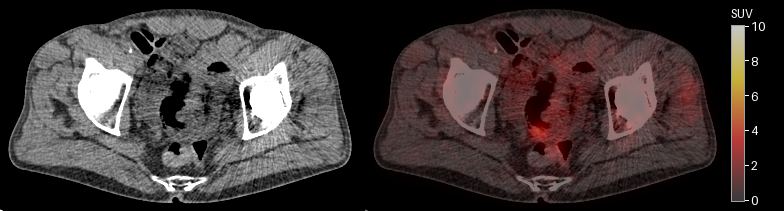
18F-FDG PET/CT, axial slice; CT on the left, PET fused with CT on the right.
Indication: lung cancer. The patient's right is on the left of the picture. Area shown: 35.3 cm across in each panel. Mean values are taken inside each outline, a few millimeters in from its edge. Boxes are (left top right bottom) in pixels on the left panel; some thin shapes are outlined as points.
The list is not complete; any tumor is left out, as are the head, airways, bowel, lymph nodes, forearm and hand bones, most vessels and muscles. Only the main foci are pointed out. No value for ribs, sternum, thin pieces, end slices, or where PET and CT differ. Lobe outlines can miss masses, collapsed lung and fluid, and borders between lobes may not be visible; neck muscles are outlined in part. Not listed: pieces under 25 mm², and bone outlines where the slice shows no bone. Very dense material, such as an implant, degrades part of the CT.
The slice passes through the pelvis.
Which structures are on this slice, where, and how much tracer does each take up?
The left external iliac or femoral artery is at (238 48 249 58). The right external iliac or femoral artery is at (122 42 132 52). Left external iliac or femoral vein: (230 58 241 69). Right external iliac or femoral vein: (131 51 141 66). The left gluteus maximus is at outline 331,134 337,134 340,144 340,152 332,160 276,170 237,186 218,187 214,184 228,168 273,151 321,141, mean SUV 0.4. The right gluteus maximus is at outline 34,124 57,138 117,154 146,176 152,186 138,189 84,167 45,163 25,157 22,139, mean SUV 0.4. The left gluteus medius is at (296 67 334 138), mean SUV 1.1. The right gluteus medius is at (30 71 66 132), mean SUV 0.6. Left gluteus minimus: outline 301,64 304,68 303,93 297,115 286,130 276,133 287,118 298,65. The right gluteus minimus is at (57 70 87 123), mean SUV 0.8. Left iliopsoas muscle, (244 40 290 72), mean SUV 0.7. Right iliopsoas muscle (76 34 129 69): mean SUV 0.6. The left pelvic bone is at (239 62 290 140), mean SUV 1.0. Right iliac bone and acetabulum (79 58 132 135): mean SUV 0.7. Sacrum: (151 176 206 190).